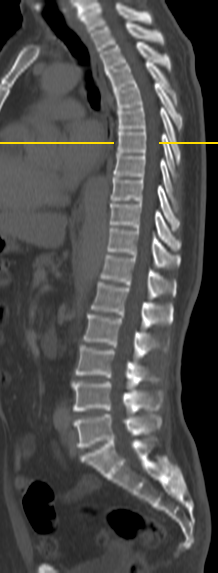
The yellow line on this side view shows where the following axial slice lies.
The line runs through the body of T7.
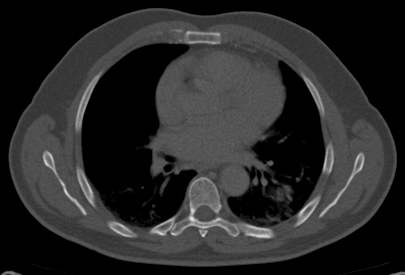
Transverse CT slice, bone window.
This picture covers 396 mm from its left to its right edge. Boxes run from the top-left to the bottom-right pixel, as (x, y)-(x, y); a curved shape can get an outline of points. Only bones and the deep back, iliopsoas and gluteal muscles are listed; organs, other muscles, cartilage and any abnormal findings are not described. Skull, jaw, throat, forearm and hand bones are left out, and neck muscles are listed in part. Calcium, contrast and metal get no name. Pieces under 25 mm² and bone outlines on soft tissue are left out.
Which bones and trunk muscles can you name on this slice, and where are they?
Part of T6 at (199, 230)-(207, 236). T7 vertebra at outline (199, 177) (207, 177) (216, 187) (221, 207) (217, 213) (207, 204) (200, 204) (194, 210) (194, 218) (208, 222) (219, 216) (234, 224) (238, 235) (229, 235) (221, 226) (191, 224) (178, 235) (172, 235) (174, 225) (191, 212) (189, 187). The left 4th rib is at (303, 76)-(324, 115). The left 5th rib is at (323, 144)-(333, 175). Left 6th rib at (294, 197)-(319, 226). Left 7th rib at (235, 222)-(271, 236). Right 4th rib: outline (100, 73) (82, 113) (81, 127) (75, 132) (75, 119) (83, 94) (94, 77). The right 5th rib is at (77, 168)-(94, 207). Right 6th rib: (109, 222)-(136, 236). Right 7th rib: (151, 217)-(175, 235). The sternum is at (185, 31)-(219, 43). Left scapula at outline (361, 152) (364, 156) (362, 168) (354, 175) (337, 201) (320, 216) (322, 210) (346, 184) (355, 159). The right scapula is at outline (45, 151) (52, 155) (59, 177) (69, 194) (83, 207) (85, 214) (65, 194) (53, 171) (44, 163) (43, 153). The left deep back muscles are at (208, 230)-(242, 247). The right deep back muscles are at (165, 228)-(198, 247).